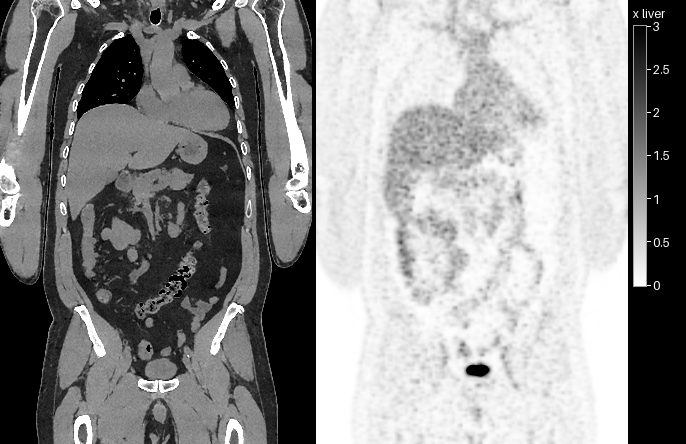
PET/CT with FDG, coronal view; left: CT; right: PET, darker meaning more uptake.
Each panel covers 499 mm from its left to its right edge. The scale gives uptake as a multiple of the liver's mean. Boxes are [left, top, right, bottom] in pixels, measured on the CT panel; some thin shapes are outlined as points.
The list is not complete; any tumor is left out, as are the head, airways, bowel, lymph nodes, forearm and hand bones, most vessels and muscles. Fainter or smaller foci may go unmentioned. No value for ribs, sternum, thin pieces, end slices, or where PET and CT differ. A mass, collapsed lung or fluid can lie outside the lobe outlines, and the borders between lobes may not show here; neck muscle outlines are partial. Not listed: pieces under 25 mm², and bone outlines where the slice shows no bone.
The plane lies in the middle of the trunk.
| Structure | Location | Uptake |
|---|---|---|
| urinary bladder | [145, 359, 176, 378] | peak above 3 times the liver's mean, the top of the scale |
| gallbladder | [105, 170, 116, 182] | - |
| liver | [65, 104, 192, 218] | here 1.0 times the whole liver's mean |
| right middle lobe | [77, 76, 139, 115] | mean uptake 0.2 times the liver's |
| left upper lobe | [182, 38, 234, 104] | mean uptake 0.1 times the liver's |
| right upper lobe | [91, 34, 141, 82] | mean uptake 0.2 times the liver's |
| pancreas | [131, 169, 193, 204] | mean uptake 0.5 times the liver's |
| stomach | [178, 133, 207, 163] | mean uptake 0.5 times the liver's |
| myocardium | [176, 88, 229, 130] | mean uptake 0.6 times the liver's |
| right atrium | [136, 83, 165, 118] | mean uptake 0.8 times the liver's |
| left ventricle | [193, 95, 224, 125] | mean uptake 0.8 times the liver's |
| right ventricle | [161, 101, 187, 125] | mean uptake 0.8 times the liver's |
| aorta | [149, 38, 176, 99] | mean uptake 0.8 times the liver's |
| left external iliac or femoral artery | [183, 345, 191, 357] | - |
| right external iliac artery | [124, 346, 129, 354] | - |
| left external iliac or femoral vein | [183, 355, 192, 374] | - |
| right external iliac or femoral vein | [122, 354, 130, 372] | - |
| portal and splenic vein | [145, 180, 165, 189] | - |
| main pulmonary artery | [171, 64, 192, 90] | mean uptake 0.8 times the liver's |
| left gluteus medius | [232, 320, 248, 359] | mean uptake 0.2 times the liver's |
| right gluteus medius | [59, 324, 76, 370] | mean uptake 0.3 times the liver's |
| left gluteus minimus | [223, 321, 236, 363] | mean uptake 0.2 times the liver's |
| right gluteus minimus | [79, 319, 89, 354] | mean uptake 0.2 times the liver's |
| left iliopsoas | [191, 308, 228, 409] | mean uptake 0.2 times the liver's |
| right iliopsoas | [88, 314, 121, 408] | mean uptake 0.2 times the liver's |
| left ilium | outline 232,303 242,305 243,310 242,312 238,310 228,321 223,337 219,341 217,352 211,353 212,340 224,319 227,308 | mean uptake 0.4 times the liver's |
| left pubic bone | [159, 379, 178, 393] | mean uptake 0.5 times the liver's |
| right ilium | outline 80,304 84,305 88,311 94,332 101,341 104,349 102,355 98,355 95,352 87,326 75,309 75,306 | mean uptake 0.3 times the liver's |
| right pubic bone | [138, 379, 157, 392] | mean uptake 0.3 times the liver's |
| left clavicle | [212, 0, 223, 9] | - |
| right clavicle | [88, 0, 98, 5] | - |
| left femur | [225, 416, 243, 443] | mean uptake 0.2 times the liver's |
| right femur | [73, 413, 92, 443] | mean uptake 0.2 times the liver's |
| left humerus | outline 253,0 284,0 284,9 280,19 282,44 288,60 291,103 293,104 296,123 301,134 308,164 307,182 296,189 286,190 285,188 287,180 292,175 288,131 280,95 278,94 271,55 269,54 266,30 257,11 252,8 | mean uptake 0.2 times the liver's |
| right humerus | outline 32,0 60,0 62,14 56,20 48,35 48,42 37,75 31,104 29,105 20,137 16,138 16,116 18,115 19,96 21,95 21,85 23,84 23,68 32,33 34,32 34,16 30,10 and [0, 156, 18, 193] | mean uptake 0.2 times the liver's |
| left scapula | [236, 0, 246, 5] | - |
| right scapula | [71, 0, 79, 7] | - |
| right ribs | [113, 33, 123, 38] and [99, 44, 106, 52] and [89, 64, 93, 72] and [77, 84, 83, 94] and [73, 100, 76, 110] and [69, 123, 73, 134] and [63, 146, 67, 157] and [61, 175, 64, 185] and [60, 203, 65, 214] | - |
| left ribs | [187, 31, 199, 38] and [206, 43, 213, 49] and [220, 60, 226, 68] and [230, 78, 234, 87] and [235, 96, 238, 108] and [237, 121, 241, 133] and [241, 144, 246, 154] and [247, 168, 249, 178] and [246, 201, 250, 217] | - |